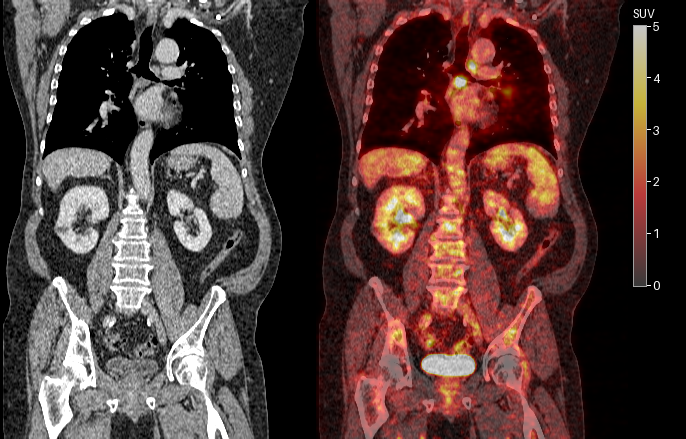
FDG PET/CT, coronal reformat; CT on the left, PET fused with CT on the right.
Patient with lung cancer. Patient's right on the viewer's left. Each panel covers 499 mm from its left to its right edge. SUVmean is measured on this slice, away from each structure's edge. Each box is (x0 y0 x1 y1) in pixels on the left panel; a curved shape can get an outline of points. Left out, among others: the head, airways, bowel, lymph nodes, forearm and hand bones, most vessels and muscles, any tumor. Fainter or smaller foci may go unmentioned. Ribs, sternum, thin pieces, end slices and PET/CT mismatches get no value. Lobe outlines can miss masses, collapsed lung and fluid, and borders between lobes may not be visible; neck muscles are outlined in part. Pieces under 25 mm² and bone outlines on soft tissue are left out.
The plane lies in the middle of the trunk.
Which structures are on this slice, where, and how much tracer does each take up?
Left adrenal gland: (166 169 173 177). Right adrenal gland: (101 167 111 181). Urinary bladder (107 356 157 374): peak over SUV 5, where the scale ends. Left kidney (167 189 211 250): SUVmean about 2.7. Right kidney (54 186 107 252): SUVmean about 3.0. Liver, (42 148 109 188), SUVmean about 2.4. Left lower lobe, (150 105 240 160), SUVmean about 0.5. The right lower lobe is at (43 81 135 162), SUVmean about 0.6. Left upper lobe (166 21 231 110): SUVmean about 0.6. Right upper lobe, (57 13 132 97), SUVmean about 0.4. Spleen, outline 191,143 215,146 229,159 229,162 234,167 242,186 241,211 235,217 218,217 211,209 211,195 218,188 218,184 214,181 210,172 212,159 205,157 201,153 171,153 171,150 176,146, SUVmean about 2.5. Stomach, (166 154 196 170), SUVmean about 2.7. The left atrium is at (135 90 162 119), SUVmean about 2.2. The aorta is at (130 129 152 200) and (155 39 178 63), SUVmean about 2.1. Left iliac vein outline 143,298 153,306 163,326 164,344 161,344 158,340 157,328 153,319 147,312 141,310 141,300: SUVmean about 2.3. The right iliac vein is at (105 315 109 320). Portal and splenic vein at (190 174 201 187). Pulmonary artery (162 68 180 80): SUVmean about 2.0. Left gluteus medius (216 304 238 361): SUVmean about 0.9. The right gluteus medius is at (28 285 59 382), SUVmean about 0.8. Left gluteus minimus (205 317 220 367): SUVmean about 0.9. The right gluteus minimus is at (46 319 69 374), SUVmean about 1.0. Left iliopsoas, (152 231 209 339), SUVmean about 1.1. The right iliopsoas is at outline 113,216 116,218 116,226 114,234 111,236 111,279 107,283 106,294 97,307 91,311 90,318 84,320 77,316 72,309 68,299 68,289 69,287 76,289 80,296 87,302 90,301 91,296 87,286 87,278 91,261 108,221, SUVmean about 1.1. Left ilium and acetabulum outline 214,285 217,285 223,291 224,299 215,308 205,326 203,337 201,338 203,355 185,357 180,363 178,361 174,363 170,370 172,380 169,380 167,376 169,351 173,343 200,318 209,303: SUVmean about 1.7. The left inferior pubic (ischiopubic) ramus is at (146 396 154 408). Right ilium and acetabulum, outline 57,276 60,276 64,281 69,307 87,326 89,348 93,360 93,369 95,370 95,385 82,387 82,381 85,378 82,368 76,365 65,365 63,361 68,350 71,321 58,289 52,284 52,280, SUVmean about 1.5. Right inferior pubic (ischiopubic) ramus at (107 400 117 412). Left clavicle: (199 0 206 3). Left femur outline 187,355 201,356 204,362 206,368 204,391 223,424 227,438 208,438 207,405 204,394 197,387 189,384 180,384 177,380 175,371 180,360: SUVmean about 0.7. Right femur (38 362 86 438): SUVmean about 1.1. Vertebrae (parts of five levels) (124 195 142 213) and (118 218 145 237) and (115 240 149 260) and (112 263 152 284) and (110 287 150 307): SUVmean about 2.8. The right ribs are at (103 9 112 14) and (80 19 90 23) and (69 30 76 35) and (59 47 65 55) and (54 64 61 72) and (51 79 57 89) and (49 96 55 104) and (47 114 50 123) and (40 141 44 151) and (37 176 39 185) and (39 208 41 213). Left ribs at (190 21 201 25) and (212 30 220 35) and (222 45 228 53) and (228 66 234 72) and (232 84 237 93) and (233 101 239 110) and (235 116 241 127) and (238 139 243 149) and (243 169 246 175).
Increased uptake in or close to the left kidney lies at (182 210 189 218) and (182 223 204 241); brightest of these: peak over SUV 5, where the scale ends. Increased uptake in or close to the right kidney lies at (68 197 81 209), (73 229 89 247) and (78 208 95 224); brightest of these: peak over SUV 5, where the scale ends.
A focus of increased uptake lies in the chest, near the midline, at (138 77 149 87); peak over SUV 5, where the scale ends. There is a focus of increased uptake in the chest, left of the midline, next to the aorta (peak over SUV 5, where the scale ends), at (152 60 159 72).